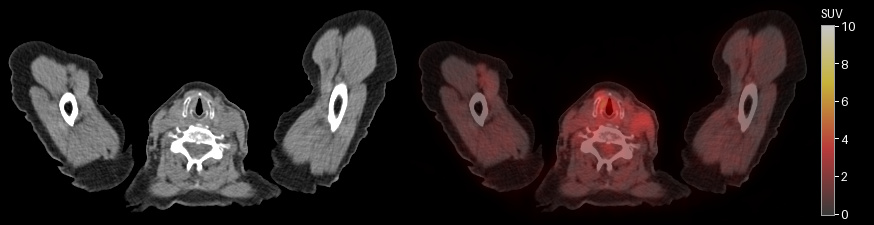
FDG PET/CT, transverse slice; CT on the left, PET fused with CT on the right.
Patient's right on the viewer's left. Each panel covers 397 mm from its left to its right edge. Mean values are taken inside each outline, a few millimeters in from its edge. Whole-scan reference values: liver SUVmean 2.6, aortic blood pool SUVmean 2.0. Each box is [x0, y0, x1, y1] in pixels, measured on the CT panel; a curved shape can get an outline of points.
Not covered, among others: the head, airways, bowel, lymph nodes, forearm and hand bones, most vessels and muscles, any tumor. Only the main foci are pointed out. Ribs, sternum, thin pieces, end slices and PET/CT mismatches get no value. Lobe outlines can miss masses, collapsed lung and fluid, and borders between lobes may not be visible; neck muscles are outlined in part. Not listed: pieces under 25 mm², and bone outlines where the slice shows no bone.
Middle of the neck.
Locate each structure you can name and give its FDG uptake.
[{"structure": "left humerus", "location": "[328, 83, 347, 131]", "uptake": "SUVmean about 0.7"}, {"structure": "right humerus", "location": "[60, 92, 77, 125]", "uptake": "SUVmean about 0.5"}, {"structure": "cervical vertebra", "location": "outline 189,126 208,129 214,136 222,134 224,136 215,138 214,142 228,145 220,151 220,158 208,156 203,159 199,172 196,162 188,168 188,157 171,148 177,139 169,133 180,139 185,134 177,132 177,128 185,131", "uptake": "SUVmean about 1.8"}]
There is a focus of increased uptake in the middle of the neck, near the midline, in front of the spine (peak SUV 4.4 in this picture), at [188, 96, 205, 110].